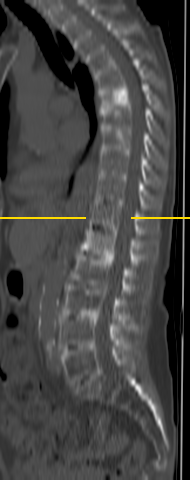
The yellow line on this side view shows where the following axial slice lies.
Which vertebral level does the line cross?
The slice is at T12.
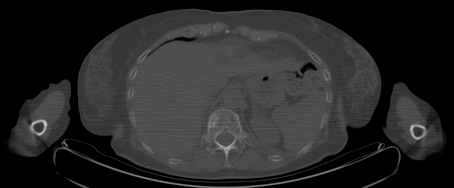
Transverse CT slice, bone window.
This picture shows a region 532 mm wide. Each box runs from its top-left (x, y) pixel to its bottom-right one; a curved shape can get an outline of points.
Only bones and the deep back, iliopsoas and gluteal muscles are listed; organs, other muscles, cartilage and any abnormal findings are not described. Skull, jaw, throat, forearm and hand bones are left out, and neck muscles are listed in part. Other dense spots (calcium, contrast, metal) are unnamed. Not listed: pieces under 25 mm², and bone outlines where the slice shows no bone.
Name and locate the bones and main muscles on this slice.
The T12 vertebra is at (206, 109) to (244, 166). Left 6th rib at (309, 52) to (320, 63). The left 7th rib is at (324, 69) to (329, 81). The left 8th rib is at (326, 92) to (331, 101). Left 9th rib at (321, 115) to (326, 127). Left 10th rib: (298, 143) to (311, 153). Left 11th rib at (269, 156) to (281, 160). Left 12th rib: (242, 136) to (249, 143). Right 6th rib: (138, 51) to (148, 62). The right 7th rib is at (130, 68) to (136, 79). Right 8th rib: (128, 88) to (133, 99). The right 9th rib is at (130, 112) to (134, 126). The right 10th rib is at (142, 142) to (152, 152). Right 11th rib: (169, 159) to (180, 163). Right 12th rib at (202, 137) to (206, 144). The left humerus is at (410, 124) to (426, 139). Right humerus: (29, 119) to (47, 134). The left deep back muscles are at (231, 150) to (271, 169). Right deep back muscles: (184, 152) to (223, 169).